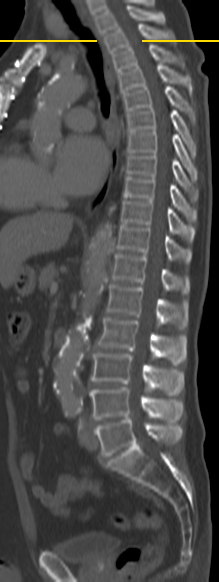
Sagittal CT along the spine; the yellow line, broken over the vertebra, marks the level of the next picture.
Level: T2.
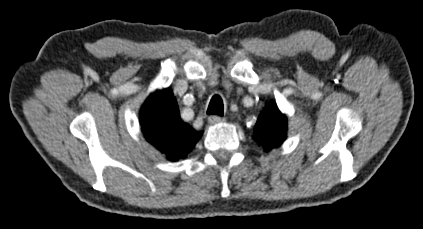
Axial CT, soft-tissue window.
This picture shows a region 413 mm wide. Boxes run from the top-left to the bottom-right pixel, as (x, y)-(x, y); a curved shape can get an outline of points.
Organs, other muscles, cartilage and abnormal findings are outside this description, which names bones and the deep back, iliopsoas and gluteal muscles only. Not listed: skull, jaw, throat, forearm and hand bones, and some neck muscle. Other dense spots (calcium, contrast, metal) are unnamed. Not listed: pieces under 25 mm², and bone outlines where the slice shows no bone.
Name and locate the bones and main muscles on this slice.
Labeled structures:
T2 vertebra: (204, 123)-(237, 149) and (221, 170)-(228, 196) and (231, 156)-(242, 166)
Part of T3: (186, 162)-(203, 175) and (204, 154)-(214, 162) and (231, 154)-(240, 161)
Left 1st rib: (275, 91)-(293, 115)
Left 2nd rib: (283, 137)-(297, 153)
Right 1st rib: (148, 59)-(177, 92)
Right 2nd rib: (126, 111)-(139, 139)
Right 3rd rib: (158, 159)-(194, 171)
Sternum: (194, 52)-(201, 58)
Left clavicle: (231, 60)-(257, 83)
Right clavicle: (184, 60)-(205, 78)
Left scapula: (317, 108)-(361, 181)
Right scapula: outline (84, 113) (92, 117) (104, 152) (136, 175) (119, 167) (107, 167) (102, 173) (105, 190) (94, 187) (97, 176) (89, 149) (70, 128) (73, 120)
Left deep back muscles: (231, 165)-(260, 190)
Right deep back muscles: (186, 168)-(217, 193)